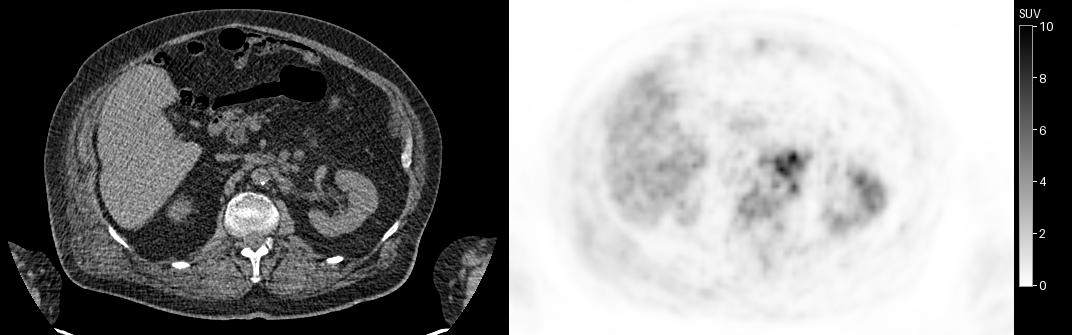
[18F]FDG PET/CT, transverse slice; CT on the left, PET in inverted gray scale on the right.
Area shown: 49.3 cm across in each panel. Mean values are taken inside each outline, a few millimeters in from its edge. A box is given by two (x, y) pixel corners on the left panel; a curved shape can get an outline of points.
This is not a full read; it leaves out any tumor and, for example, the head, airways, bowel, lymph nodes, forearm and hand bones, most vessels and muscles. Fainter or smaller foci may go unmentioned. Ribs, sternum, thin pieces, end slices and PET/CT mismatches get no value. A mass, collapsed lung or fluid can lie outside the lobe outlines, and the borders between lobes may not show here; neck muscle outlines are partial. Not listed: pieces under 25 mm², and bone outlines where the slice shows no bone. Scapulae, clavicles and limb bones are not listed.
The slice passes through the abdomen.
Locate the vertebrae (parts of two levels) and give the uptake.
At (225, 193)-(277, 229) and (266, 239)-(271, 247) and outline (263, 247) (267, 248) (267, 253) (259, 257) (259, 264) (257, 265) (259, 279) (252, 281) (254, 267) (251, 259) (248, 256) (241, 255) (241, 251) (250, 250) (252, 253) (256, 253); mean SUV 3.5.
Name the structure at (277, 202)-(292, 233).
Left psoas muscle.
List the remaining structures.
Stomach with its contents: (331, 95)-(340, 107)
Portal or splenic vein: (253, 122)-(259, 130)
Left ribs: (402, 154)-(410, 165) and (384, 222)-(398, 239) and (327, 257)-(343, 262)
Right psoas muscle: (216, 215)-(224, 241)
Right paraspinal muscles: (180, 257)-(249, 296); mean SUV 0.7
Right ribs: (108, 226)-(126, 245) and (171, 262)-(187, 267)
Aorta: (251, 168)-(269, 184)
Right kidney: (167, 195)-(192, 222)
Pancreas: (225, 114)-(263, 144); mean SUV 1.9, below the liver
Left paraspinal muscles: (262, 248)-(329, 295); mean SUV 0.7
Left kidney: (308, 169)-(376, 236); mean SUV 3.5, above the liver
Liver: (97, 65)-(201, 228); mean SUV 2.6
IVC: (216, 152)-(235, 161)
On PET there is increased uptake at (345, 174)-(372, 211), in or next to the left kidney (SUV up to 6.1 here).
There is increased uptake at (251, 150)-(298, 193) (SUV up to 9.7 here).